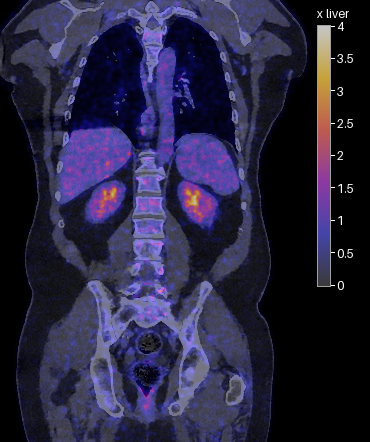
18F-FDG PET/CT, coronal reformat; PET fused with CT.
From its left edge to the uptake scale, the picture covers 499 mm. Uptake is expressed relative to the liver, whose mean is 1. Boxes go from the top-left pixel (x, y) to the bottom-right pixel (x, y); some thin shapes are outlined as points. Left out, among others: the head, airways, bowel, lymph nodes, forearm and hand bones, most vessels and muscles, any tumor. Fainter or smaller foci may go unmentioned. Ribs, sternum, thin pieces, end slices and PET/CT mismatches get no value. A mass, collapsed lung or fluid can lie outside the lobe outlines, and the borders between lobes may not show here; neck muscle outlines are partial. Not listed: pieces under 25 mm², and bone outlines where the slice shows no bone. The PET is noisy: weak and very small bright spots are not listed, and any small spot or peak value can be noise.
The plane lies in the back part of the trunk.
The left kidney is at (178, 180) to (217, 225), mean uptake 1.8 times the liver's. Right kidney, (84, 180) to (125, 221), mean uptake 1.6 times the liver's. The liver is at (60, 127) to (130, 203), mean uptake on this slice 1.1 times the whole liver's mean. Left lower lobe, (173, 72) to (235, 144) and (174, 65) to (182, 88), mean uptake 0.3 times the liver's. Right lower lobe, (68, 65) to (144, 145), mean uptake 0.3 times the liver's. Right middle lobe: (73, 86) to (89, 106). Left upper lobe, (165, 16) to (228, 99), mean uptake 0.3 times the liver's. Right upper lobe, (79, 21) to (141, 84), mean uptake 0.3 times the liver's. Spleen (175, 132) to (238, 194): mean uptake 1.0 times the liver's. The aorta is at (156, 46) to (174, 164), mean uptake 0.9 times the liver's. The left deep back muscles are at (155, 0) to (173, 9), mean uptake 0.4 times the liver's. Right deep back muscles, (127, 0) to (145, 11), mean uptake 0.5 times the liver's. The left gluteus maximus is at (223, 423) to (241, 441) and (243, 350) to (246, 362), mean uptake 0.2 times the liver's. The right gluteus maximus is at (41, 326) to (73, 441), mean uptake 0.2 times the liver's. The left gluteus medius is at (202, 292) to (243, 371), mean uptake 0.3 times the liver's. Right gluteus medius, (59, 287) to (95, 364), mean uptake 0.2 times the liver's. Left gluteus minimus outline (200, 331) (203, 332) (205, 339) (217, 356) (220, 363) (219, 367) (214, 366) (206, 354) (202, 341) (200, 340): mean uptake 0.3 times the liver's. The left psoas is at (164, 214) to (187, 285), mean uptake 0.2 times the liver's. The left iliacus is at (182, 295) to (194, 314). Right psoas, (110, 216) to (130, 267), mean uptake 0.3 times the liver's. The left ilium, acetabulum and ischium are at outline (203, 281) (211, 283) (212, 289) (197, 318) (196, 330) (202, 349) (209, 362) (209, 367) (203, 379) (193, 388) (192, 394) (182, 403) (183, 409) (181, 412) (171, 415) (168, 412) (168, 405) (170, 402) (177, 401) (180, 397) (179, 368) (183, 352) (182, 342) (180, 341) (180, 328) (183, 321) (187, 319) (197, 305), mean uptake 0.5 times the liver's. The right hip bone is at (87, 278) to (123, 416), mean uptake 0.5 times the liver's. Sacrum, (112, 297) to (178, 336), mean uptake 0.7 times the liver's. The left femur is at (225, 375) to (244, 405), mean uptake 0.1 times the liver's. Left scapula, outline (218, 0) (231, 0) (230, 4) (237, 12) (239, 26) (249, 34) (249, 40) (245, 44) (243, 44) (240, 38) (238, 20) (236, 19) (235, 12) (229, 8) (228, 5), mean uptake 0.5 times the liver's. Right scapula, outline (60, 0) (68, 0) (79, 9) (99, 6) (94, 9) (79, 11) (70, 20) (65, 27) (65, 35) (60, 49) (57, 55) (53, 56) (49, 46) (52, 42) (63, 38) (65, 24) (72, 15) (72, 11), mean uptake 0.4 times the liver's. The vertebrae (parts of 13 levels) are at (145, 0) to (159, 11) and (154, 5) to (174, 19) and (127, 7) to (150, 21) and (141, 21) to (160, 44) and (145, 46) to (160, 60) and (146, 61) to (156, 70) and (140, 151) to (150, 154) and (135, 156) to (162, 171) and (138, 174) to (162, 190) and (133, 196) to (164, 214) and (133, 219) to (164, 236) and (133, 238) to (162, 257) and (149, 260) to (163, 272) and (130, 261) to (141, 274) and (121, 282) to (139, 294) and (154, 283) to (167, 296) and (138, 293) to (158, 300), mean uptake 0.9 times the liver's. Right ribs at (135, 26) to (141, 33) and (88, 36) to (97, 44) and (80, 57) to (85, 65) and (73, 77) to (79, 86) and (68, 95) to (74, 104) and (65, 111) to (70, 119) and (63, 132) to (67, 145) and (57, 161) to (62, 171) and (55, 191) to (59, 200) and (58, 220) to (64, 226). The left ribs are at (175, 7) to (195, 16) and (162, 25) to (165, 33) and (209, 31) to (217, 39) and (220, 51) to (225, 61) and (224, 72) to (229, 80) and (229, 91) to (234, 100) and (232, 110) to (236, 123) and (235, 139) to (239, 150) and (239, 169) to (243, 179) and (241, 202) to (245, 209) and (238, 228) to (242, 234).
On PET there is increased uptake at (184, 187) to (202, 216), in or next to the left kidney (peak uptake 3.9 times the liver's mean). Increased uptake in or close to the right kidney lies at (97, 210) to (104, 213) and (99, 187) to (115, 208); brightest of these: peak uptake 3.5 times the liver's mean.